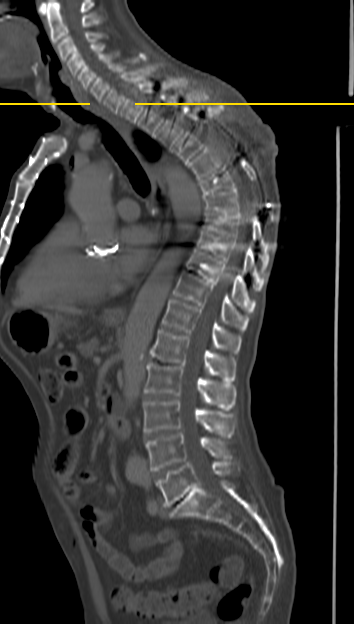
The yellow line on this side view shows where the following axial slice lies.
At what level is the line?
The slice is at T1.
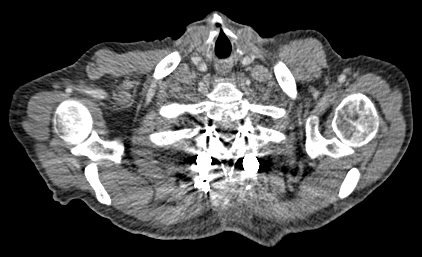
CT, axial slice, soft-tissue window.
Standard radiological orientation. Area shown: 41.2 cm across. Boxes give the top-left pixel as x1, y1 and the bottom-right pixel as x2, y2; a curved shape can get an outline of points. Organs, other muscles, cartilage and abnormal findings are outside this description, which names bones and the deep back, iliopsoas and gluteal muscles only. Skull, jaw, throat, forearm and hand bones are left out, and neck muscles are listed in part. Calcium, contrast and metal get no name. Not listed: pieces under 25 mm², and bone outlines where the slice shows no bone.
| Structure | Location |
|---|---|
| part of C7 | x1=208 y1=83 x2=241 y2=100 |
| T1 | x1=207 y1=101 x2=249 y2=125 |
| part of T2 | x1=224 y1=134 x2=243 y2=156 and x1=202 y1=126 x2=220 y2=143 and x1=239 y1=126 x2=258 y2=137 and x1=223 y1=167 x2=230 y2=178 |
| part of T3 | x1=235 y1=150 x2=241 y2=156 |
| left clavicle | x1=274 y1=62 x2=295 y2=99 |
| right clavicle | x1=153 y1=52 x2=180 y2=80 |
| left humerus | x1=332 y1=93 x2=378 y2=148 |
| right humerus | x1=54 y1=100 x2=92 y2=145 |
| left scapula | x1=306 y1=117 x2=355 y2=158 and x1=339 y1=168 x2=360 y2=197 |
| right scapula | outline 93,130 101,139 119,143 123,151 119,163 105,161 97,170 110,199 109,204 98,199 86,178 88,159 70,149 |
| right ribs | x1=160 y1=102 x2=205 y2=117 and x1=151 y1=128 x2=199 y2=143 |
| left ribs | x1=245 y1=101 x2=284 y2=117 and x1=253 y1=126 x2=284 y2=140 |